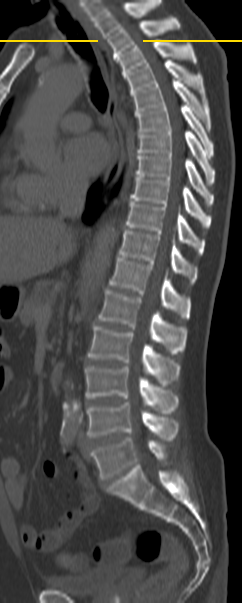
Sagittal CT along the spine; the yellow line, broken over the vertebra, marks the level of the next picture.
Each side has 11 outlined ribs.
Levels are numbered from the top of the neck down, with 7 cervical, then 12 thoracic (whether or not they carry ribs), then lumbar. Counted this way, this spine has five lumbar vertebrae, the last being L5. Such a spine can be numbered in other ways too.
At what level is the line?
The slice is at T2.
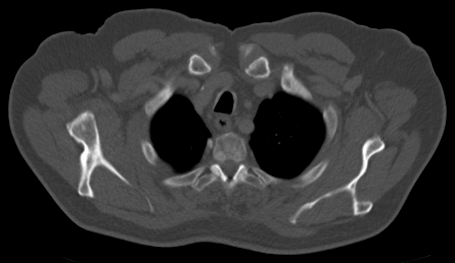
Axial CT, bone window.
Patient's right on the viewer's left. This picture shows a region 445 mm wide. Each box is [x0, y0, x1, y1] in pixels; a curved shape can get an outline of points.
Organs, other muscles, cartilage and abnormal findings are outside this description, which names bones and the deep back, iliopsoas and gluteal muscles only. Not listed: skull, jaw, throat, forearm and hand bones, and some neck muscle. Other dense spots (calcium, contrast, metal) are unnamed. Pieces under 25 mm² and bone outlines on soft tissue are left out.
| Structure | Location |
|---|---|
| T2 | [213, 132, 245, 161] |
| part of T3 | [228, 165, 264, 188] and [193, 165, 225, 190] |
| left rib 1 | [281, 66, 312, 99] |
| left rib 2 | [324, 106, 337, 139] |
| left rib 3 | outline 325,161 326,165 314,180 305,183 303,186 293,186 293,184 299,182 299,177 and [252, 168, 280, 183] |
| right rib 1 | outline 167,86 172,89 172,93 148,116 145,106 |
| right rib 2 | [142, 141, 157, 163] |
| right rib 3 | [164, 167, 205, 185] |
| sternum | [240, 45, 254, 58] and [209, 46, 216, 56] |
| left clavicle | [245, 55, 271, 78] |
| right clavicle | [187, 53, 211, 74] |
| left scapula | outline 375,134 384,147 369,159 367,169 356,185 357,197 371,202 367,212 354,214 350,197 339,192 320,199 303,211 295,222 289,219 301,205 353,178 361,167 362,145 |
| right scapula | outline 84,111 94,115 103,153 124,179 105,168 96,169 90,179 93,197 78,192 79,158 83,147 69,134 66,126 |
| left paraspinal muscles | [235, 184, 267, 213] |
| right paraspinal muscles | [188, 183, 224, 210] |